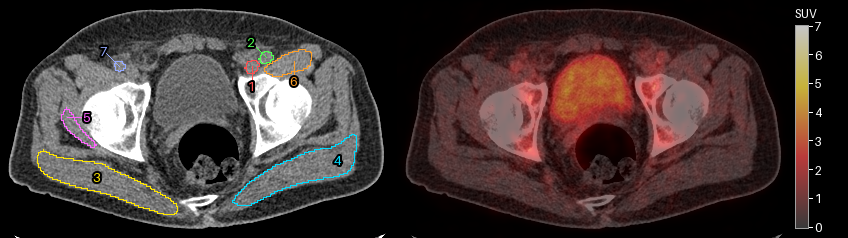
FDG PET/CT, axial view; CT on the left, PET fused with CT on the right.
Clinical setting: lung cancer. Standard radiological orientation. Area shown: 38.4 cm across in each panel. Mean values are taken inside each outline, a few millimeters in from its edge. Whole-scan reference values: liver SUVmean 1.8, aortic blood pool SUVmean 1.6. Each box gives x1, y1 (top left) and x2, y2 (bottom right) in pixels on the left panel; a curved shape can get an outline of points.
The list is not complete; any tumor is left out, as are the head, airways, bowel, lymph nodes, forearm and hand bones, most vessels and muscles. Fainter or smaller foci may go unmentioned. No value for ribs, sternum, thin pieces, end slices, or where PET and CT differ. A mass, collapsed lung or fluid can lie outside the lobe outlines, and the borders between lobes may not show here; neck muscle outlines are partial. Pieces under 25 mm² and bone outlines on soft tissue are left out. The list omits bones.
Pelvic level.
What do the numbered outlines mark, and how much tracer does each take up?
1: left external iliac or femoral vein
2: left external iliac or femoral artery
3: right gluteus maximus, SUVmean 0.6
4: left gluteus maximus, SUVmean 0.5
5: right gluteus minimus, SUVmean 0.7
6: left iliopsoas, SUVmean 0.7
7: right external iliac or femoral artery
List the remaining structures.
Urinary bladder: x1=153 y1=55 x2=237 y2=128; peak SUV 4.2 in this picture
Right external iliac or femoral vein: x1=124 y1=64 x2=139 y2=79
Left gluteus medius: x1=317 y1=77 x2=350 y2=143; SUVmean 0.6
Right gluteus medius: x1=37 y1=87 x2=71 y2=153; SUVmean 0.6
Left gluteus minimus: x1=304 y1=71 x2=330 y2=136; SUVmean 0.6
Right iliopsoas: x1=77 y1=61 x2=120 y2=85; SUVmean 0.7